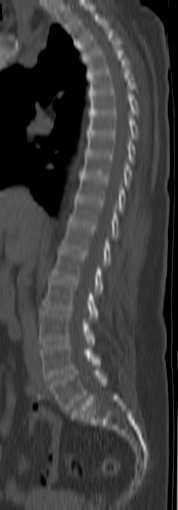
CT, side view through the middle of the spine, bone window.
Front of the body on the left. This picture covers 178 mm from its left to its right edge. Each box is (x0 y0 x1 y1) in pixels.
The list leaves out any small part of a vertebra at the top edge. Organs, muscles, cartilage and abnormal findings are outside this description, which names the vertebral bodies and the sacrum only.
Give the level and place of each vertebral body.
Vertebral levels from the top down:
- C7: (48 0 62 11) (cut by the top edge)
- T1: (60 13 74 25)
- T2: (71 24 86 40)
- T3: (82 40 99 56)
- T4: (88 55 107 74)
- T5: (90 75 111 94)
- T6: (91 95 115 114)
- T7: (89 115 115 134)
- T8: (88 135 114 154)
- T9: (83 160 110 179)
- T10: (77 180 104 200)
- T11: (70 205 101 224)
- T12: (66 230 92 251)
- L1: (55 254 83 279)
- L2: (46 285 73 309)
- L3: (40 315 68 340)
- L4: (41 345 72 375)
- L5: (53 375 83 406)
- Sacrum and coccyx: (71 395 147 494)